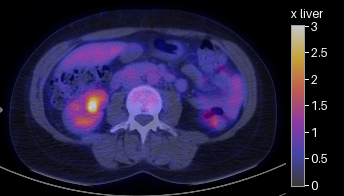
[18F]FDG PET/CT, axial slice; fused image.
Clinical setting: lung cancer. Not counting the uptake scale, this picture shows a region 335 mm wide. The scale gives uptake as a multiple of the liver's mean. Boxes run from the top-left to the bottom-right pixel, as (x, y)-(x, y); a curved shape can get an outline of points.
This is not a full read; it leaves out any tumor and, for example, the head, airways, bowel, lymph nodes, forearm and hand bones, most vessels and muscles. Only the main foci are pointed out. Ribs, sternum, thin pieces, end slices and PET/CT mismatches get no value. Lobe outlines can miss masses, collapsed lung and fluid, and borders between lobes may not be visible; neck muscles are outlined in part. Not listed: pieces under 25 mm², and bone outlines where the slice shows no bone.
The slice passes through the abdomen.
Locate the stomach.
At (156, 42)-(183, 59).
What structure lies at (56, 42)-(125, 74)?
Liver, here 1.1 times the whole liver's mean.
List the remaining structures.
Right psoas: (107, 93)-(123, 123); mean uptake 0.3 times the liver's
Aorta: (147, 73)-(160, 83)
Gallbladder: (121, 43)-(139, 61); mean uptake 0.5 times the liver's
Left psoas: (163, 92)-(179, 124); mean uptake 0.3 times the liver's
Right kidney: (62, 89)-(107, 133); mean uptake 1.5 times the liver's
Right deep back muscles: (94, 134)-(140, 165); mean uptake 0.3 times the liver's
Inferior vena cava: (122, 75)-(140, 87)
Vertebra: outline (143, 86) (154, 89) (159, 95) (161, 105) (156, 114) (157, 120) (174, 133) (159, 127) (149, 128) (142, 142) (142, 136) (136, 128) (118, 128) (111, 131) (130, 118) (126, 106) (127, 97) (134, 88); mean uptake 0.9 times the liver's
Left deep back muscles: (147, 134)-(193, 167); mean uptake 0.3 times the liver's
Increased uptake in or close to the right kidney lies at (87, 96)-(98, 112); peak above 3 times the liver's mean, the top of the scale.